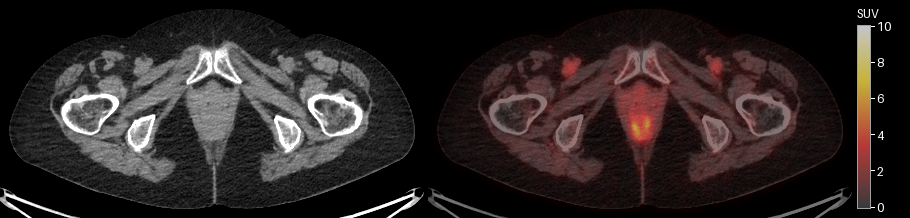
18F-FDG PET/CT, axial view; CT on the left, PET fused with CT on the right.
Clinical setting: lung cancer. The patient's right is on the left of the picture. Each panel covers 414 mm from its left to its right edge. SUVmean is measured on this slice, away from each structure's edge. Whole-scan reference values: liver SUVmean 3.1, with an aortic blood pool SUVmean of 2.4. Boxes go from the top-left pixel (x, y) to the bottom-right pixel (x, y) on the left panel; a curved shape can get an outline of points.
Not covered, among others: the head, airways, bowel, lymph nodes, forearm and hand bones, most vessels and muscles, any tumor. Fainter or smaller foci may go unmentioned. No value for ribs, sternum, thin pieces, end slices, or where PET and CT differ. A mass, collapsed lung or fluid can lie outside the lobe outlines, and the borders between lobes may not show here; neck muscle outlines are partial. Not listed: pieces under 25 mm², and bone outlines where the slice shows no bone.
Pelvic level.
Left gluteus maximus, (262, 140) to (346, 180), mean SUV 0.8. Right gluteus maximus (73, 136) to (172, 180): mean SUV 0.8. Left iliopsoas muscle at (306, 75) to (324, 90). The right iliopsoas muscle is at (101, 75) to (120, 91), mean SUV 0.9. The left ischium is at (274, 115) to (300, 151), mean SUV 0.8. Left pubis (213, 46) to (240, 83): mean SUV 1.3. Right ischium, (127, 115) to (154, 150), mean SUV 0.8. Right body of the pubic bone (187, 49) to (211, 84): mean SUV 1.1. The left femur is at (308, 93) to (361, 135), mean SUV 0.5. Right femur, (62, 93) to (118, 134), mean SUV 0.5.
There is also increased uptake at (204, 122) to (212, 136) and (216, 119) to (221, 129) (brightest of these: SUV up to 6.4 here), outside the named organs.